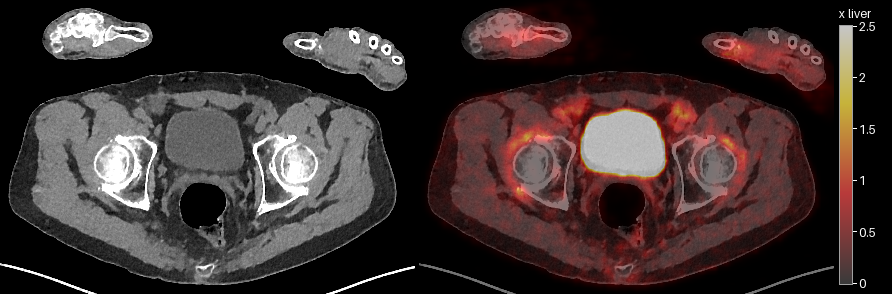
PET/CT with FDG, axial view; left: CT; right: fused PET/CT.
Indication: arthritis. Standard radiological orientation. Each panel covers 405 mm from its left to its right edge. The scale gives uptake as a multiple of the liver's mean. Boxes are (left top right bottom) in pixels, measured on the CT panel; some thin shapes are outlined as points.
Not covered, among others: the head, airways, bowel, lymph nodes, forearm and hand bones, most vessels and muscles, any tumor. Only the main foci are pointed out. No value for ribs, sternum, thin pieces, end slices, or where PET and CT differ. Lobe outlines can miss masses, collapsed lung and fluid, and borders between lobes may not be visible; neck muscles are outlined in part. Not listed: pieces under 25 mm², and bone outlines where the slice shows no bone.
Pelvis.
| Structure | Location | Uptake |
|---|---|---|
| urinary bladder | (165 109 243 169) | peak above 2.5 times the liver's mean, the top of the scale |
| left external iliac or femoral artery | (267 108 278 121) | - |
| right external iliac or femoral artery | (134 108 146 118) | - |
| left external iliac or femoral vein | (254 119 266 132) | - |
| right external iliac or femoral vein | (144 116 153 127) | - |
| left gluteus maximus | outline 364,176 370,183 370,198 361,212 264,261 252,266 234,266 234,257 251,240 274,228 321,213 349,193 | mean uptake 0.2 times the liver's |
| right gluteus maximus | outline 43,171 63,191 91,207 144,228 154,239 178,254 179,266 157,266 43,210 36,198 37,182 | mean uptake 0.2 times the liver's |
| left gluteus medius | (327 130 364 199) | mean uptake 0.2 times the liver's |
| right gluteus medius | (37 116 78 190) | mean uptake 0.3 times the liver's |
| left gluteus minimus | outline 336,123 343,126 343,141 335,169 320,195 313,196 311,191 324,167 330,149 330,131 | mean uptake 0.3 times the liver's |
| right gluteus minimus | outline 77,131 81,131 82,150 99,193 94,192 82,178 71,152 71,140 | mean uptake 0.3 times the liver's |
| left iliopsoas | (270 103 316 135) | mean uptake 0.3 times the liver's |
| right iliopsoas | (96 100 141 133) | mean uptake 0.4 times the liver's |
| left hip bone around the acetabulum | (252 135 308 215) | mean uptake 0.2 times the liver's |
| right hip bone around the acetabulum | (102 135 156 210) | mean uptake 0.2 times the liver's |
| coccyx or lowest sacrum | (197 264 213 275) | - |
| left femur | (280 142 319 184) | mean uptake 0.1 times the liver's |
| right femur | (92 142 130 181) | mean uptake 0.1 times the liver's |